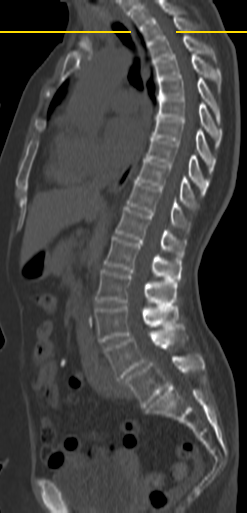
The yellow line on this side view shows where the following axial slice lies.
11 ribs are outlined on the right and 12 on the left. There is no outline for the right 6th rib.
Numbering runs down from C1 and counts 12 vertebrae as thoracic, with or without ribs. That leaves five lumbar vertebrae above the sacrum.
The line runs through the body of T3.
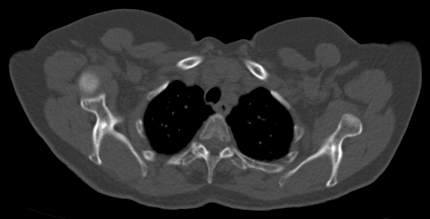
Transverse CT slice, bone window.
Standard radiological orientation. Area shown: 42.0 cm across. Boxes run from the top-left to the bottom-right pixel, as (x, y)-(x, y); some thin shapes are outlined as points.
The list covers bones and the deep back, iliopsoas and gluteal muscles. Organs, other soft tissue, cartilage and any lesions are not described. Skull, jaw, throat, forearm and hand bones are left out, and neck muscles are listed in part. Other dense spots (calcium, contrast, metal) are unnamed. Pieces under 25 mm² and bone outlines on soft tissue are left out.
On this slice:
- T3 vertebra: (200, 114)-(229, 141) and outline (206, 150) (210, 156) (217, 156) (220, 153) (228, 154) (228, 156) (220, 158) (214, 165) (211, 181) (209, 182) (207, 181) (207, 163) (200, 155) (201, 151)
- Part of T4: (183, 145)-(205, 164) and (232, 159)-(245, 169) and (221, 148)-(233, 156)
- Left 1st rib: (270, 91)-(289, 108)
- Left 2nd rib: (294, 125)-(302, 141)
- Left 3rd rib: (287, 151)-(297, 162)
- Left 4th rib: outline (233, 147) (252, 160) (280, 165) (282, 169) (277, 172) (267, 172) (247, 166) (234, 153)
- Right 1st rib: (147, 82)-(168, 99)
- Right 2nd rib: (137, 120)-(143, 136)
- Right 3rd rib: (143, 151)-(154, 159)
- Right 4th rib: (167, 142)-(194, 163)
- Left clavicle: (245, 60)-(270, 81)
- Right clavicle: (175, 56)-(202, 69)
- Right humerus: (78, 70)-(100, 95)
- Left scapula: outline (346, 113) (356, 116) (362, 129) (341, 144) (342, 159) (335, 184) (326, 185) (331, 171) (327, 157) (311, 160) (285, 177) (319, 150) (321, 139) (337, 127)
- Right scapula: outline (98, 92) (104, 94) (106, 105) (123, 117) (113, 129) (127, 139) (144, 162) (143, 174) (129, 148) (111, 137) (105, 138) (101, 144) (101, 164) (90, 158) (93, 149) (91, 133) (96, 117) (82, 108) (80, 100) (83, 95)
- Left deep back muscles: (217, 160)-(242, 179)
- Right deep back muscles: (180, 160)-(205, 181)